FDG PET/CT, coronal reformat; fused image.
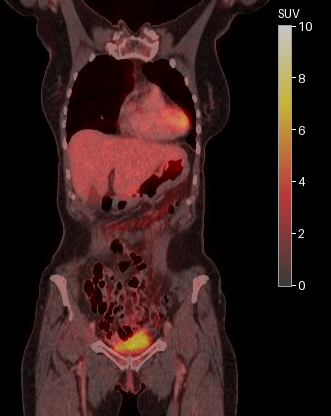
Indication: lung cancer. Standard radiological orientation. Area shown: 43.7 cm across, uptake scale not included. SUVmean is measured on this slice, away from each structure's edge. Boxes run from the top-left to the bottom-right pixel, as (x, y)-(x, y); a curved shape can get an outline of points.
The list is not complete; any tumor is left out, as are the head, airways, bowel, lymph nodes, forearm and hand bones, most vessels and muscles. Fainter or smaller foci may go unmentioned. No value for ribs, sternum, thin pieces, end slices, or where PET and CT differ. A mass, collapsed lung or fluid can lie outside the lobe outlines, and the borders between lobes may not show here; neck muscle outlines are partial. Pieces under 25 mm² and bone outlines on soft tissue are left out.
The plane lies in the front part of the trunk.
| Structure | Location | Uptake |
|---|---|---|
| bladder | (114, 334)-(149, 353) | SUV up to 7.2 here |
| gallbladder | (87, 187)-(100, 209) | mean SUV 2.0 |
| liver | (68, 129)-(186, 201) | mean SUV 2.9 |
| middle lobe of the right lung | (66, 88)-(123, 136) | mean SUV 0.6 |
| upper lobe of the left lung | outline (161, 60) (166, 62) (171, 69) (174, 69) (182, 79) (183, 85) (192, 101) (193, 125) (183, 109) (157, 83) (148, 80) (144, 74) (143, 67) (146, 64) (155, 64) and (186, 129)-(194, 145) | mean SUV 0.5 |
| upper lobe of the right lung | (73, 56)-(132, 96) | mean SUV 0.5 |
| stomach with its contents | outline (171, 157) (185, 157) (188, 161) (188, 171) (181, 181) (166, 188) (152, 200) (139, 200) (124, 211) (118, 211) (114, 207) (113, 202) (116, 197) (129, 193) (132, 189) (140, 186) (152, 172) (158, 171) (160, 163) | mean SUV 1.8 |
| heart muscle | (163, 107)-(189, 136) | SUV up to 5.4 here |
| right atrium | (119, 103)-(126, 113) | - |
| left ventricle | (172, 114)-(185, 132) | mean SUV 4.2 |
| right ventricle | (128, 88)-(174, 140) | mean SUV 2.5 |
| left external iliac or femoral artery | (165, 320)-(171, 327) | - |
| right external iliac or femoral artery | (90, 322)-(94, 327) | - |
| left external iliac or femoral vein | (163, 326)-(169, 340) | - |
| right external iliac or femoral vein | (90, 328)-(94, 336) | - |
| left gluteus minimus | (199, 289)-(203, 295) | - |
| right gluteus minimus | (55, 290)-(59, 316) | - |
| left iliopsoas muscle | (172, 290)-(195, 359) | mean SUV 1.1 |
| right iliopsoas muscle | (62, 300)-(87, 361) | mean SUV 1.1 |
| left pubis | outline (157, 339) (164, 343) (164, 349) (154, 351) (137, 370) (130, 368) (130, 358) (143, 352) | mean SUV 1.8 |
| left iliac bone | (191, 275)-(206, 303) | mean SUV 1.6 |
| right pubis | outline (97, 341) (101, 341) (106, 347) (115, 350) (121, 356) (126, 356) (128, 360) (127, 368) (122, 368) (121, 370) (103, 351) (95, 351) (92, 345) | mean SUV 1.8 |
| right iliac bone | (51, 274)-(68, 306) | mean SUV 1.5 |
| left clavicle | (144, 30)-(156, 40) | - |
| right clavicle | (113, 34)-(118, 40) | - |
| sternum | (118, 37)-(153, 61) | - |
| right ribs | (106, 43)-(110, 53) and (90, 54)-(94, 61) and (74, 73)-(76, 80) and (68, 90)-(70, 96) and (64, 107)-(67, 113) and (62, 122)-(65, 128) and (63, 139)-(66, 147) and (67, 171)-(68, 177) and (69, 191)-(74, 198) | - |
| left ribs | (169, 60)-(174, 66) and (184, 79)-(187, 85) and (191, 96)-(195, 102) and (195, 111)-(198, 117) and (195, 126)-(199, 134) and (195, 142)-(199, 153) and (193, 176)-(195, 185) and (187, 197)-(192, 203) | - |